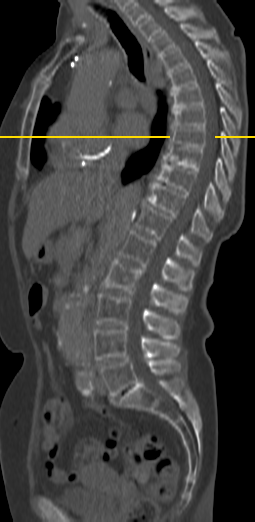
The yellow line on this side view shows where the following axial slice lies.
The line crosses the T8 vertebral body.
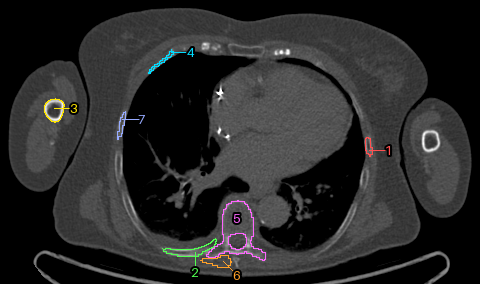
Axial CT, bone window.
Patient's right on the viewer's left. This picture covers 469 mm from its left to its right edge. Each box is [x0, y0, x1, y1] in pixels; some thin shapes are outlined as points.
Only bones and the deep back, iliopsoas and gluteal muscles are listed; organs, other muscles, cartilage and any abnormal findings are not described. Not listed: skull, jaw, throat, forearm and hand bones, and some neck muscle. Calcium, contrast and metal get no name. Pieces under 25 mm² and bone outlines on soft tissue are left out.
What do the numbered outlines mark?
1: left 6th rib
2: right 8th rib
3: right humerus
4: right 4th rib
5: T8 vertebra
6: right deep back muscles
7: right 5th rib
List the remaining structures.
Part of T7: [232, 257, 238, 265]
Left 5th rib: [351, 94, 362, 119]
Left 7th rib: [360, 167, 367, 191]
Left 8th rib: [319, 204, 356, 253]
Right 6th rib: [115, 152, 122, 182]
Right 7th rib: [123, 194, 145, 236]
Sternum: [228, 43, 266, 56]
Left humerus: [421, 129, 440, 152]
Left deep back muscles: [242, 257, 281, 268]